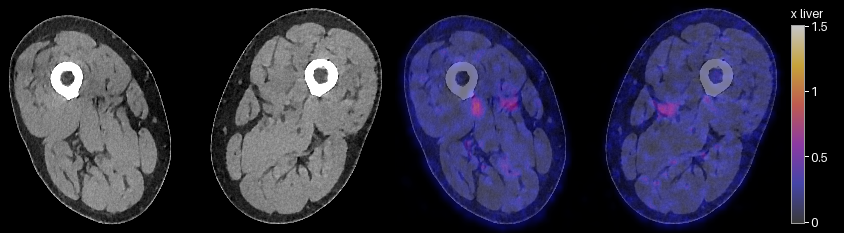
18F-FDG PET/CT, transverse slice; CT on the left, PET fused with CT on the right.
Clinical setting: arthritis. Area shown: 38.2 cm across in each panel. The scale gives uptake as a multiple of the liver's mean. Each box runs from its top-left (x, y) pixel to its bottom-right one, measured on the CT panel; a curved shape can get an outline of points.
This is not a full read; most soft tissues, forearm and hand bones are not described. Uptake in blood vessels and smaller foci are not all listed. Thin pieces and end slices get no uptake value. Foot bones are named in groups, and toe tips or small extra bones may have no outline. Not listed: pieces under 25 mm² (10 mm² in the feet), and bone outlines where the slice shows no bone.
Thighs.
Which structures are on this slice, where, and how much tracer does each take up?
Left femur, (305, 57) to (338, 96), mean uptake 0.2 times the liver's. The right femur is at (50, 60) to (82, 99), mean uptake 0.1 times the liver's.